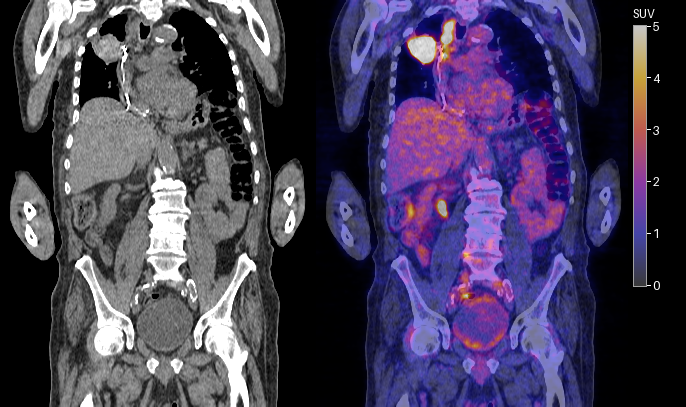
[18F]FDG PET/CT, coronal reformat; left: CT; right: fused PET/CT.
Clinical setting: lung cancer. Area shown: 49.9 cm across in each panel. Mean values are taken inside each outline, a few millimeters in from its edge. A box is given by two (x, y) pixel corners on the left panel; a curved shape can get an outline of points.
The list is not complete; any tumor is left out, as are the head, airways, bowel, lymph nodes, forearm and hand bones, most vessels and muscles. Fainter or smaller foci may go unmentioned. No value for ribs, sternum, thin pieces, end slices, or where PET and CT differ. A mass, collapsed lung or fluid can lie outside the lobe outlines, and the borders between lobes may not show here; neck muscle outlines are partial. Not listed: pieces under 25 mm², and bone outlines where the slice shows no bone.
The plane lies in the middle of the trunk.
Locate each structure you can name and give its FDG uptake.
| Structure | Location | Uptake |
|---|---|---|
| left adrenal | (182, 146)-(194, 160) | - |
| right adrenal | (134, 165)-(143, 172) | - |
| bladder | (136, 304)-(192, 350) | SUV up to 3.8 here |
| right kidney | (98, 184)-(120, 224) | mean SUV 2.3, similar to the liver |
| liver | (69, 98)-(156, 192) | mean SUV 2.1 |
| lower lobe of the left lung | (209, 73)-(235, 97) | mean SUV 0.4, well below the liver |
| middle lobe of the right lung | (79, 75)-(118, 102) | mean SUV 0.6, well below the liver |
| upper lobe of the left lung | (169, 9)-(231, 93) | mean SUV 0.6, well below the liver |
| upper lobe of the right lung | (80, 43)-(116, 80) and (99, 15)-(126, 42) | mean SUV 0.6, well below the liver |
| pancreas | (197, 139)-(207, 149) | - |
| stomach with its contents | (171, 99)-(210, 134) | mean SUV 1.5, below the liver |
| heart muscle | outline (176, 77) (187, 79) (193, 84) (195, 97) (187, 112) (179, 115) (168, 115) (165, 113) (166, 111) (176, 109) (182, 105) (188, 95) (188, 92) (180, 83) (174, 82) | mean SUV 1.9, similar to the liver |
| left atrium | (136, 69)-(172, 108) | mean SUV 1.9, similar to the liver |
| right atrium | (120, 86)-(149, 113) | mean SUV 2.1, similar to the liver |
| left ventricle | (165, 83)-(187, 110) | mean SUV 2.3, similar to the liver |
| aorta | (157, 139)-(175, 168) and (155, 26)-(176, 42) | mean SUV 1.9, similar to the liver |
| left iliac artery | (186, 279)-(196, 299) | mean SUV 2.0, similar to the liver |
| right iliac artery | outline (146, 283) (149, 285) (148, 290) (146, 290) (145, 288) (143, 288) (142, 290) (138, 290) (134, 305) (130, 305) (132, 296) (136, 292) (136, 287) (139, 287) (140, 285) (142, 287) | - |
| left iliac vein | (176, 281)-(185, 290) | - |
| left external iliac vein | (188, 298)-(196, 308) | - |
| right external iliac vein | (132, 304)-(140, 312) | - |
| right iliac vein | (145, 270)-(150, 282) | - |
| IVC | (135, 144)-(150, 164) and (143, 118)-(152, 125) | mean SUV 2.0, similar to the liver |
| portal or splenic vein | (188, 143)-(194, 149) | - |
| pulmonary artery | (136, 49)-(171, 70) | mean SUV 2.1, similar to the liver |
| left gluteus medius | (246, 272)-(259, 333) | mean SUV 0.6 |
| right gluteus medius | (65, 289)-(81, 331) | mean SUV 0.5 |
| left gluteus minimus | (233, 285)-(248, 337) | mean SUV 0.6 |
| right gluteus minimus | (80, 279)-(93, 333) | mean SUV 0.7 |
| left iliopsoas muscle | (188, 197)-(236, 310) and (225, 371)-(227, 376) | mean SUV 0.8 |
| right iliopsoas muscle | (94, 197)-(147, 312) and (97, 364)-(107, 380) | mean SUV 0.8 |
| left iliac bone and acetabulum | outline (241, 253) (246, 253) (246, 256) (254, 263) (255, 269) (251, 269) (240, 281) (231, 300) (231, 308) (229, 309) (231, 325) (229, 327) (218, 325) (207, 333) (204, 331) (201, 334) (201, 344) (196, 348) (194, 330) (197, 321) (206, 311) (216, 305) (222, 294) (232, 284) (235, 278) (238, 257) | mean SUV 0.9 |
| left pubis | (171, 358)-(182, 372) | mean SUV 1.1 |
| right iliac bone and acetabulum | outline (83, 255) (90, 257) (93, 275) (109, 305) (128, 317) (133, 330) (131, 348) (127, 348) (126, 335) (121, 335) (118, 331) (113, 331) (112, 329) (100, 331) (97, 327) (98, 317) (94, 294) (80, 268) (75, 267) (77, 259) (81, 259) | mean SUV 1.0 |
| right pubis | (146, 358)-(157, 372) | mean SUV 0.8 |
| left femur | (205, 324)-(248, 406) | mean SUV 0.6 |
| right femur | (94, 326)-(123, 355) and (80, 392)-(92, 406) | mean SUV 0.7 |
| left humerus | outline (233, 0) (249, 0) (249, 3) (259, 15) (267, 34) (267, 55) (262, 52) (250, 33) (246, 13) (238, 5) (235, 5) | mean SUV 0.7 |
| right humerus | (35, 0)-(71, 72) | mean SUV 0.7 |
| left scapula | (208, 0)-(240, 12) | mean SUV 0.8 |
| right scapula | (68, 0)-(94, 22) | mean SUV 1.2 |
| vertebrae (parts of six levels) | (140, 0)-(161, 18) and (152, 173)-(181, 190) and (152, 191)-(187, 211) and (151, 214)-(185, 233) and (146, 233)-(184, 254) and (147, 257)-(184, 278) | mean SUV 1.6 |
| right ribs | (110, 6)-(123, 14) and (87, 28)-(95, 37) and (77, 47)-(84, 55) and (75, 62)-(79, 70) and (74, 77)-(79, 87) and (73, 94)-(78, 104) and (73, 111)-(78, 123) and (66, 135)-(71, 147) and (65, 159)-(68, 168) and (65, 182)-(69, 192) | - |
| left ribs | (168, 0)-(187, 5) and (205, 17)-(215, 25) and (218, 34)-(226, 44) and (229, 51)-(234, 59) and (232, 66)-(237, 74) and (236, 81)-(242, 91) and (239, 98)-(243, 110) and (244, 118)-(249, 130) and (250, 143)-(255, 155) and (255, 171)-(258, 181) and (253, 195)-(257, 202) | - |
Increased uptake in or close to the right kidney lies at (93, 210)-(95, 213); SUV up to 4.2 here.
There is a focus of increased uptake in the chest, right of the midline, next to the upper lobe of the right lung (peak above the display maximum of SUV 5), at (91, 36)-(120, 63). Increased uptake in the chest, right of the midline, next to the upper lobe of the right lung covers (124, 19)-(138, 61) (peak above the display maximum of SUV 5).
There is also increased uptake at (147, 294)-(152, 297) (peak above the display maximum of SUV 5), outside the named organs. Uptake is also increased at (121, 201)-(129, 217) (peak above the display maximum of SUV 5).